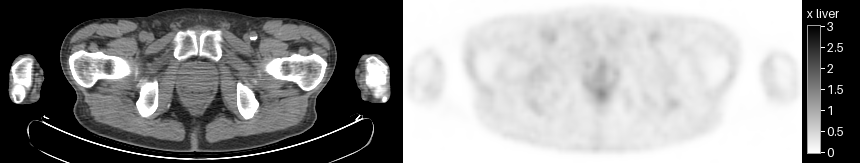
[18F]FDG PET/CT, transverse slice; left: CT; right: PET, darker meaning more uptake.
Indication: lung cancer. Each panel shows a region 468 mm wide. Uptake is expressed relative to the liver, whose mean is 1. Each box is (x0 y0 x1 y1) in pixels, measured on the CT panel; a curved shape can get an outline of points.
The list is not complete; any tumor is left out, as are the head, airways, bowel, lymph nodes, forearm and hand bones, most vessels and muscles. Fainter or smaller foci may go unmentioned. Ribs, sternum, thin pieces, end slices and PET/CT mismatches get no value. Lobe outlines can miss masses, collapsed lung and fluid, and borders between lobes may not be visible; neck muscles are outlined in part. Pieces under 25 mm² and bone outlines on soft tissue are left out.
Pelvic level.
[{"structure": "left femoral artery", "location": "(250 32 256 39)"}, {"structure": "right femoral artery", "location": "(139 31 146 39)"}, {"structure": "left femoral vein", "location": "(244 34 249 39)"}, {"structure": "right femoral vein", "location": "(146 34 151 39)"}, {"structure": "left gluteus maximus", "location": "(208 95 307 141)", "uptake": "mean uptake 0.3 times the liver's"}, {"structure": "right gluteus maximus", "location": "(85 93 182 139)", "uptake": "mean uptake 0.3 times the liver's"}, {"structure": "left iliopsoas", "location": "(260 38 286 54)", "uptake": "mean uptake 0.3 times the liver's"}, {"structure": "right iliopsoas", "location": "(111 37 136 53)", "uptake": "mean uptake 0.4 times the liver's"}, {"structure": "left pubic bone", "location": "(199 31 221 60)", "uptake": "mean uptake 0.5 times the liver's"}, {"structure": "left ischium", "location": "(237 83 257 118)", "uptake": "mean uptake 0.4 times the liver's"}, {"structure": "right ischium", "location": "(137 82 157 116)", "uptake": "mean uptake 0.4 times the liver's"}, {"structure": "right pubic bone", "location": "(174 30 196 59)", "uptake": "mean uptake 0.6 times the liver's"}, {"structure": "left femur", "location": "(267 54 326 90)", "uptake": "mean uptake 0.2 times the liver's"}, {"structure": "right femur", "location": "(69 50 129 87)", "uptake": "mean uptake 0.2 times the liver's"}]